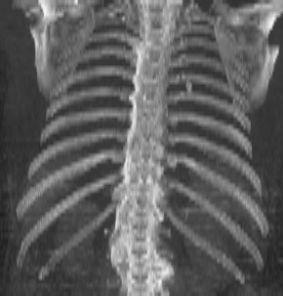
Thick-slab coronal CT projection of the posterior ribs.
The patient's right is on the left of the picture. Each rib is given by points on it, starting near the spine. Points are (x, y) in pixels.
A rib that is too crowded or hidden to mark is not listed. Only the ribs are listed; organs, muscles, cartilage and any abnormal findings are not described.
Right 1st rib: (130, 5) (109, 6)
Right 3rd rib: (107, 22)
Left 3rd rib: (186, 28) (206, 28)
Right 4th rib: (126, 37) (106, 36)
Left 4th rib: (184, 43) (205, 43)
Right 5th rib: (124, 53) (103, 51) (82, 57)
Left 5th rib: (181, 60) (202, 61) (222, 68)
Right 6th rib: (121, 71) (100, 71) (79, 76)
Left 6th rib: (179, 78) (199, 78) (219, 85)
Right 7th rib: (119, 91) (98, 91) (77, 97)
Left 7th rib: (177, 95) (198, 97) (218, 106)
Right 8th rib: (118, 113) (97, 114) (76, 118)
Left 8th rib: (176, 116) (197, 119) (217, 126)
Right 9th rib: (117, 134) (96, 136) (74, 143)
Left 9th rib: (175, 137) (195, 142) (215, 152)
Right 10th rib: (115, 154) (94, 160) (72, 170)
Left 10th rib: (173, 156) (193, 164) (213, 178)
Right 11th rib: (112, 178) (90, 188) (69, 201)
Left 11th rib: (171, 183) (190, 193) (210, 208)
Right 12th rib: (110, 208) (88, 229) (67, 245)
Left 12th rib: (169, 212) (188, 232) (209, 248)